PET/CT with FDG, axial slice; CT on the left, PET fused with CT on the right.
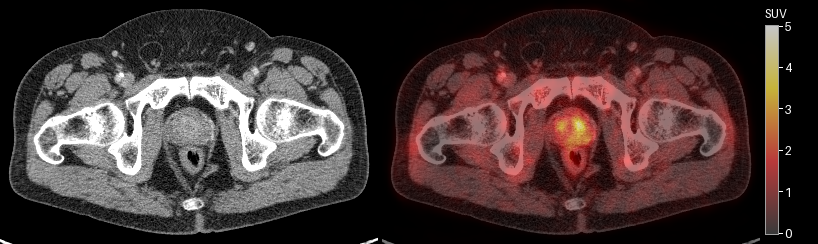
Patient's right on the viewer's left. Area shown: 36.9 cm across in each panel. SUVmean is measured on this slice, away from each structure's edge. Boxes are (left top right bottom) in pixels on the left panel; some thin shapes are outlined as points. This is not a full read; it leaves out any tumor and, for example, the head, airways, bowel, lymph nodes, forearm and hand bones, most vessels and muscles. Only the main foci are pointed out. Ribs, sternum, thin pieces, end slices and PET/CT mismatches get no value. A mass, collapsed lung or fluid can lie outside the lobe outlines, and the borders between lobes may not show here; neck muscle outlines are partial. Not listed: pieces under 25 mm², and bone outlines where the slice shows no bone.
The slice passes through the pelvis.
Left femoral artery at (252 68 259 73). Right femoral artery: (116 71 123 79). Left femoral vein: (243 71 254 82). Right femoral vein at (123 73 134 84). Left gluteus maximus (215 153 348 212): SUVmean 0.6. Right gluteus maximus (30 164 169 215): SUVmean 0.6. Left iliopsoas, (264 68 306 99), SUVmean 0.8. The right iliopsoas is at (76 74 111 98), SUVmean 1.0. Left acetabulum, ischium and pubic bone, outline 213,76 219,76 244,96 254,99 248,114 248,129 276,140 276,149 266,156 265,166 260,169 247,170 244,167 238,103 230,99 228,106 221,109 203,96 190,92 193,77, SUVmean 1.1. The right acetabulum, ischium and pubic bone are at outline 160,77 183,77 188,86 185,93 176,93 159,109 143,108 140,113 140,167 129,175 120,170 109,148 124,134 132,135 135,120 127,109 126,100, SUVmean 1.1. Coccyx or lowest sacrum: (184 197 202 209). Left femur, (256 98 343 155), SUVmean 0.5. Right femur, (34 102 124 164), SUVmean 0.5.